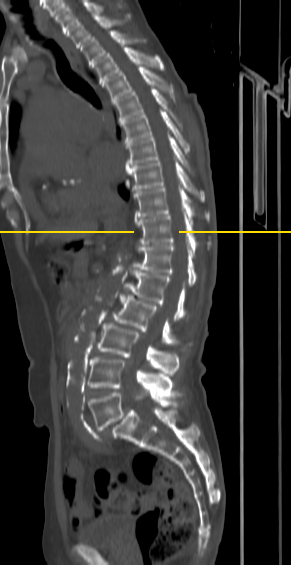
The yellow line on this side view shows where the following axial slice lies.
The slice is at T11.
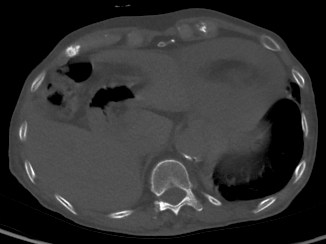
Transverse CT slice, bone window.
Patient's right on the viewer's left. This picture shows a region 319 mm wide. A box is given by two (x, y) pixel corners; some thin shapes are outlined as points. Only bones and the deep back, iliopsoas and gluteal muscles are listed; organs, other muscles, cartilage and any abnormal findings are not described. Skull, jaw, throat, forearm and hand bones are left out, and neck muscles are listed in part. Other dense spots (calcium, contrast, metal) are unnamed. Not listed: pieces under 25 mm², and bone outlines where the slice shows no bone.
T11: (150, 159)-(201, 214). Left rib 6 at (262, 36)-(279, 50). Left rib 7 at (292, 70)-(304, 87). The left rib 8 is at (301, 114)-(307, 136). Left rib 9: (294, 161)-(305, 183). Left rib 10: (253, 198)-(275, 212). The left rib 11 is at (205, 194)-(220, 205). The right rib 6 is at (65, 45)-(76, 56). Right rib 7: (30, 73)-(43, 91). Right rib 8 at (20, 122)-(26, 140). The right rib 9 is at (24, 161)-(34, 183). Right rib 10: (55, 195)-(75, 213). Right rib 11: (109, 210)-(133, 217). The left paraspinal muscles are at (182, 207)-(236, 224). Right paraspinal muscles: (128, 213)-(171, 228).